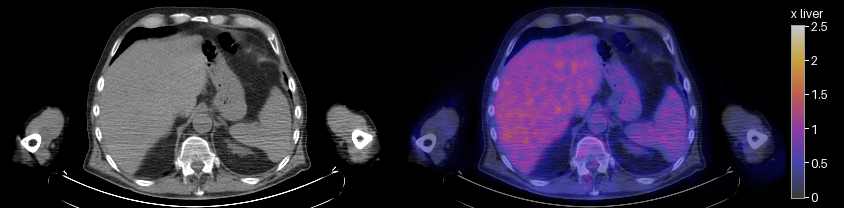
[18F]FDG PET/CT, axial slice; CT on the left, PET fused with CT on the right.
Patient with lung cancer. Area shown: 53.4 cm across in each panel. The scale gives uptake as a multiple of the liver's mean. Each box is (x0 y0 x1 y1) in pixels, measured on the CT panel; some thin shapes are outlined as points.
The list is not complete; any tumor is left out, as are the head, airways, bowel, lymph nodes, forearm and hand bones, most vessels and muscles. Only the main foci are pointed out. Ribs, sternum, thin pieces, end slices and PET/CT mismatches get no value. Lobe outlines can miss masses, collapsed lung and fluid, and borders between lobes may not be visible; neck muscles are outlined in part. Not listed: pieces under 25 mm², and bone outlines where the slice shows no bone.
Lower chest and upper abdomen.
Anatomy and uptake:
- Left adrenal: (220 118 226 125)
- Right adrenal: (168 127 171 134)
- Left kidney: (228 144 248 155)
- Liver: (100 35 206 170); mean uptake on this slice 1.0 times the whole liver's mean
- Middle lobe of the right lung: outline 167,26 171,28 169,32 139,36 114,57 126,36 135,28 152,30
- Spleen: (229 90 291 161); about 0.8 x liver
- Stomach with its contents: (200 39 246 119); about 0.6 x liver
- Aorta: (193 113 212 133); about 0.7 x liver
- IVC: (173 106 183 114)
- Left paraspinal muscles: (204 175 241 192); about 0.4 x liver
- Right paraspinal muscles: (157 178 194 193); about 0.5 x liver
- Left humerus: (352 130 371 148); about 0.3 x liver
- Right humerus: (22 133 40 151); about 0.3 x liver
- Sternum: (192 17 207 21)
- Vertebrae (parts of two levels): (178 137 214 182) and (197 191 202 194); about 0.7 x liver
- Right ribs: (111 41 119 56) and (98 77 103 90) and (93 105 98 115) and (96 128 100 140) and (106 155 117 170) and (176 162 179 167) and (135 180 152 185)
- Left ribs: (269 37 278 53) and (289 78 294 91) and (295 106 300 117) and (294 130 298 142) and (278 157 288 169) and (215 157 219 165) and (241 179 258 183)